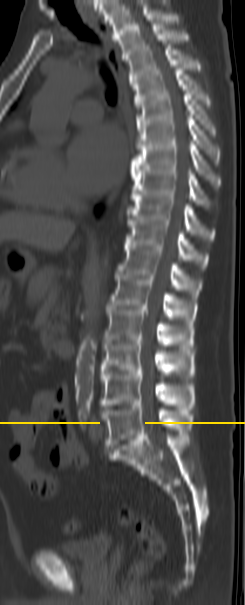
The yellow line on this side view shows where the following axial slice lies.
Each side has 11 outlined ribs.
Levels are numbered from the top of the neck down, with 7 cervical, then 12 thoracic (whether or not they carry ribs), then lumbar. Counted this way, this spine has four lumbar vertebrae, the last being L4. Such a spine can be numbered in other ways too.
The line runs through the body of L4.
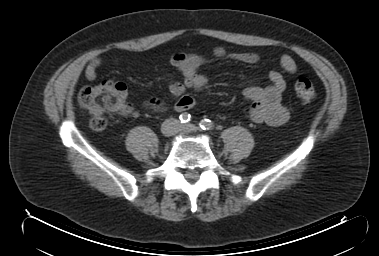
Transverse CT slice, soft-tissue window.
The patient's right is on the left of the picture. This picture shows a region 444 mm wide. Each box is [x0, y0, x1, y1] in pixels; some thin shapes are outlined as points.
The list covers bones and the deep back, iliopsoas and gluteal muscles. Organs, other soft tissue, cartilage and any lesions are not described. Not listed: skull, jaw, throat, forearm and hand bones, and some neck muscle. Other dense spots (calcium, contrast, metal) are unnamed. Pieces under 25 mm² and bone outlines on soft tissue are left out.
Labeled structures:
- L4 vertebra: [146, 137, 228, 176] and outline 202,174 211,180 213,186 201,190 195,196 196,207 193,211 190,197 185,191 180,187 168,188 178,175 190,186 194,186
- Left ilium: outline 310,139 313,140 312,146 304,157 269,184 258,198 252,199 247,195 254,177 279,165
- Right ilium: outline 65,122 71,122 100,157 132,176 136,186 136,195 132,200 124,195 104,170 63,142 60,128
- Left deep back muscles: [200, 189, 244, 219]
- Right deep back muscles: [138, 186, 187, 219]
- Left gluteus medius: outline 298,170 301,170 301,175 294,184 286,189 271,193 273,188
- Right gluteus medius: outline 69,151 83,157 105,173 118,187 119,196 110,196 80,175 66,156
- Left psoas: [221, 128, 251, 161]
- Right psoas: [128, 128, 158, 161]